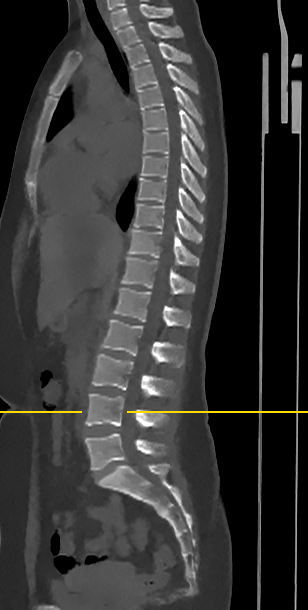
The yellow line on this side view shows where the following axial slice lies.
The slice is at L4.
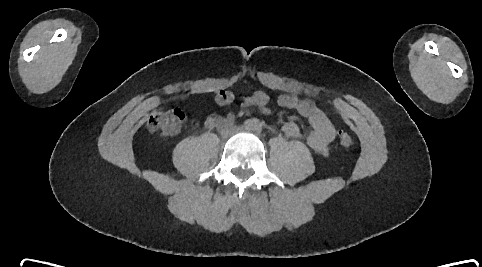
CT, axial slice, soft-tissue window.
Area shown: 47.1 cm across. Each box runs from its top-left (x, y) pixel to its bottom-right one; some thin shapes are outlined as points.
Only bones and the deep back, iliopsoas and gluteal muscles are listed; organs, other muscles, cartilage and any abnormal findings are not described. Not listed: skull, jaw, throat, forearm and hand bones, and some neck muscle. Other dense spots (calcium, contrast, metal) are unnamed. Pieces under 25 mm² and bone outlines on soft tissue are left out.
L4 at (202, 133) to (281, 198). Left paraspinal muscles: (246, 188) to (311, 233). Right paraspinal muscles at (170, 182) to (235, 229). Left psoas muscle: (269, 137) to (311, 181). Right psoas muscle at (175, 133) to (220, 173).